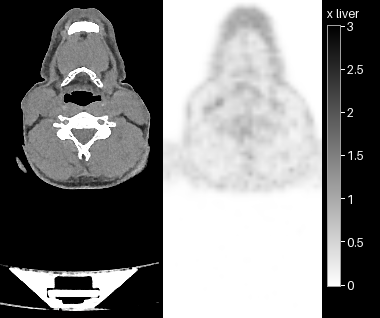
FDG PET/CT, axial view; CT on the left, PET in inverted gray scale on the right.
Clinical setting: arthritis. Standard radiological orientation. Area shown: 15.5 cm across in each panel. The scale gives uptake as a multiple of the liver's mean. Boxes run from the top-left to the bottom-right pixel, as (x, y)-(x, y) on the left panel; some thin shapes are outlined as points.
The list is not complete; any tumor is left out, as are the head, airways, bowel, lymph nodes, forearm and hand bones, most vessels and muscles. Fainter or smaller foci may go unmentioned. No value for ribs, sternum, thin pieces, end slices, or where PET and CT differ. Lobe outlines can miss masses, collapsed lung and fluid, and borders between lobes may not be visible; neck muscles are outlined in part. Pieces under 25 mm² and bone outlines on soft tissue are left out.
Level of the middle cervical spine.
[{"structure": "cervical vertebra", "location": "outline (79, 114) (108, 117) (114, 123) (114, 127) (108, 128) (111, 131) (109, 137) (95, 140) (89, 146) (91, 157) (88, 160) (85, 153) (79, 159) (78, 148) (71, 139) (62, 140) (56, 134) (68, 129) (85, 148) (99, 129) (105, 127) (103, 120) (98, 120) (98, 127) (92, 128) (69, 127) (66, 120) (53, 127) (59, 117) (72, 118)", "uptake": "about 0.7 x liver"}]